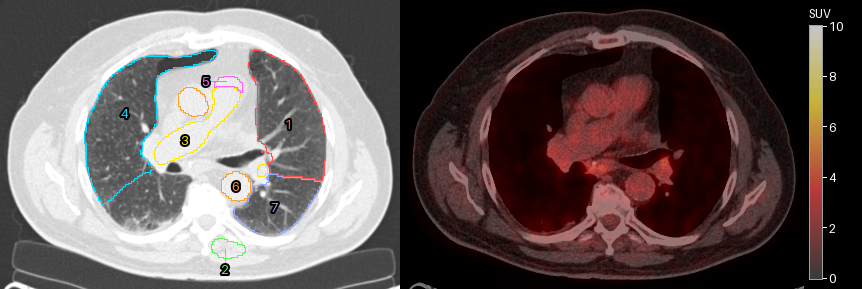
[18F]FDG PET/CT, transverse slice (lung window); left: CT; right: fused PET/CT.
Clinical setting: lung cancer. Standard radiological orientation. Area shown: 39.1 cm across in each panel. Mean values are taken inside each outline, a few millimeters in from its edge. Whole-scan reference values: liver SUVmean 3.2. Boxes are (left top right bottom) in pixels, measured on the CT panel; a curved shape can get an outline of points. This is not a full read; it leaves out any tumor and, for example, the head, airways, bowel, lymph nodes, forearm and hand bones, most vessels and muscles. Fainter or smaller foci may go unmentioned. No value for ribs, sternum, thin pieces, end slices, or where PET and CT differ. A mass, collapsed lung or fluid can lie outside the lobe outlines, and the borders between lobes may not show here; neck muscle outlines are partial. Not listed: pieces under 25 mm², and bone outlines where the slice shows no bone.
Chest.
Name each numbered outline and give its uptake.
1: left upper lobe, SUVmean 0.7, well below the liver
2: left deep back muscles, SUVmean 1.1
3: pulmonary artery, SUVmean 2.3, below the liver
4: right upper lobe, SUVmean 0.7, well below the liver
5: right ventricular outflow tract at its junction with the pulmonary artery
6: aorta, SUVmean 2.3, below the liver
7: left lower lobe, SUVmean 0.9, well below the liver
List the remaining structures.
Right lower lobe: (103 170 191 230); SUVmean 1.1, well below the liver
Right deep back muscles: (163 238 199 255); SUVmean 1.3
Left scapula: outline 358,182 361,182 361,186 353,198 330,221 320,225 335,212 342,195
Right scapula: outline 46,163 63,178 65,196 77,209 78,213 64,199 61,186 46,172
Sternum: (189 31 219 48)
Vertebrae (parts of two levels): (188 185 225 216) and (206 221 224 233) and (191 222 204 232) and (198 233 217 252) and (177 234 185 238) and (228 236 236 240)
Right ribs: (101 50 140 83) and (77 110 87 141) and (78 164 93 204) and outline 184,208 189,215 189,223 166,239 132,241 123,238 123,234 145,238 164,231 181,220
Left ribs: (252 40 299 69) and (323 110 333 146) and (315 173 331 210) and outline 228,210 237,224 258,236 293,237 279,244 244,242 224,223 224,214